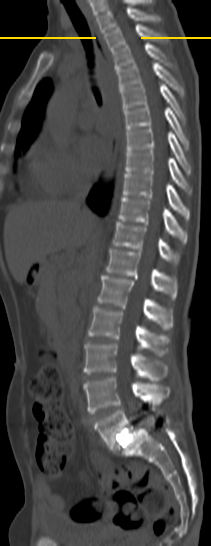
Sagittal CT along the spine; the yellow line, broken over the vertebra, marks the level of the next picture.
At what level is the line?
The slice is at T2.
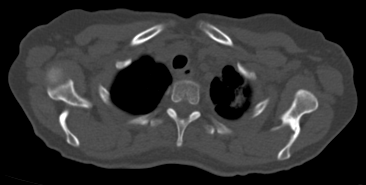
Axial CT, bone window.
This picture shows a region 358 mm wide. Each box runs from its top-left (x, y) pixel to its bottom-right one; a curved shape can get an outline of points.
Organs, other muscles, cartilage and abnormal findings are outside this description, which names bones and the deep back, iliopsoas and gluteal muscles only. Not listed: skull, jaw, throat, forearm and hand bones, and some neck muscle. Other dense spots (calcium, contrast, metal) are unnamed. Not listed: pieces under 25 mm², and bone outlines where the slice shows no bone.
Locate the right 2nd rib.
At (99, 86) to (108, 104).
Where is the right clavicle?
At (131, 23) to (167, 45).
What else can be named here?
Left scapula: (273, 89) to (317, 159)
Left 1st rib: (237, 63) to (255, 79)
Left deep back muscles: (185, 123) to (212, 145)
Right scapula: outline (64, 76) (90, 103) (90, 111) (85, 107) (73, 109) (66, 119) (67, 126) (79, 141) (78, 146) (67, 141) (60, 125) (63, 104) (50, 97) (46, 90) (49, 82)
Left 3rd rib: (211, 118) to (229, 133)
Part of T3: (205, 125) to (213, 133) and (151, 120) to (161, 125)
Left clavicle: (200, 22) to (232, 45)
Right deep back muscles: (148, 120) to (175, 141)
Left 2nd rib: (251, 100) to (267, 117)
Right humerus: (48, 69) to (64, 81)
Right 1st rib: (116, 60) to (130, 68)
Right 3rd rib: (130, 115) to (152, 124)
T2 vertebra: (171, 80) to (198, 104) and outline (166, 111) (175, 112) (176, 116) (180, 118) (187, 118) (191, 114) (199, 112) (199, 116) (185, 126) (179, 145) (177, 145) (179, 134) (177, 133) (176, 121)